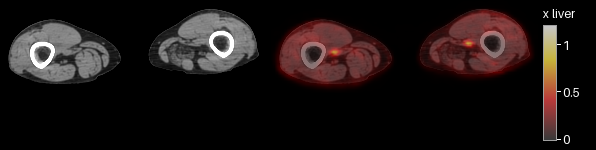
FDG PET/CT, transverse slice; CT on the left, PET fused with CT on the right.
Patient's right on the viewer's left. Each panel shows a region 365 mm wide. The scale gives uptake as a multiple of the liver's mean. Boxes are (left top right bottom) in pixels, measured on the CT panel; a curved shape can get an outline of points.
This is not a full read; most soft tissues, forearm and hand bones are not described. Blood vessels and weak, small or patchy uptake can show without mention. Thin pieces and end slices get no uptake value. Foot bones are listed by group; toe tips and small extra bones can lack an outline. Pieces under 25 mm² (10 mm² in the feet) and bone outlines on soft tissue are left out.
Thighs.
| Structure | Location | Uptake |
|---|---|---|
| left femur | (209 31 233 57) | about 0.1 x liver |
| right femur | (30 42 54 68) | about 0.1 x liver |